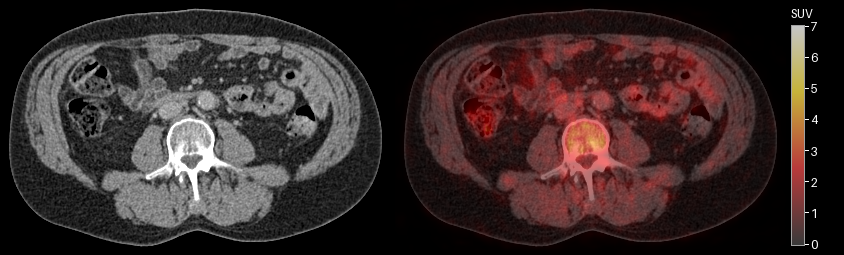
18F-FDG PET/CT, axial slice; left: CT; right: fused PET/CT.
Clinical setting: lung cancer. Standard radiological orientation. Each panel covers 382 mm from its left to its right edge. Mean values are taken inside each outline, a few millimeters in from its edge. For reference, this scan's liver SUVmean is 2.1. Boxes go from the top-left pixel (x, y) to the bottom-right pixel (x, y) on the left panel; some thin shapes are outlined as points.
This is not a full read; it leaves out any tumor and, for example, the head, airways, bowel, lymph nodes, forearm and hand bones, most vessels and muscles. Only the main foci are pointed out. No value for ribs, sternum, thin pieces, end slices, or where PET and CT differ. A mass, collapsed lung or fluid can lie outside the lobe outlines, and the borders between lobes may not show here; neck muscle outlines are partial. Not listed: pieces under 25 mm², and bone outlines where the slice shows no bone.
The slice passes through the abdomen.
The aorta is at (197, 90) to (215, 109), SUVmean 1.6, below the liver. The inferior vena cava is at (159, 101) to (181, 118), SUVmean 1.6, below the liver. Left deep back muscles (202, 173) to (267, 223): SUVmean 1.0. The right deep back muscles are at (117, 179) to (190, 224), SUVmean 1.1. Left psoas, (216, 121) to (253, 163), SUVmean 1.1. Right psoas (134, 127) to (162, 169): SUVmean 1.1. The vertebra is at outline (183, 119) (196, 119) (209, 125) (213, 133) (213, 157) (229, 165) (210, 166) (196, 173) (196, 200) (186, 170) (176, 173) (173, 169) (170, 173) (157, 173) (155, 177) (147, 178) (147, 174) (164, 167) (170, 160) (168, 131), SUVmean 3.1.